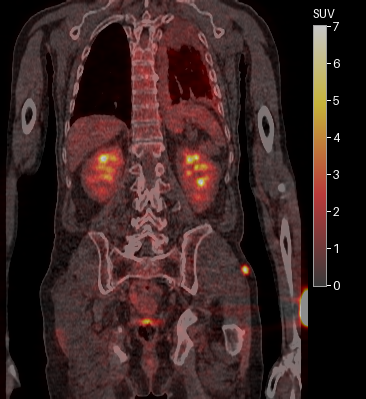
18F-FDG PET/CT, coronal view; PET fused with CT.
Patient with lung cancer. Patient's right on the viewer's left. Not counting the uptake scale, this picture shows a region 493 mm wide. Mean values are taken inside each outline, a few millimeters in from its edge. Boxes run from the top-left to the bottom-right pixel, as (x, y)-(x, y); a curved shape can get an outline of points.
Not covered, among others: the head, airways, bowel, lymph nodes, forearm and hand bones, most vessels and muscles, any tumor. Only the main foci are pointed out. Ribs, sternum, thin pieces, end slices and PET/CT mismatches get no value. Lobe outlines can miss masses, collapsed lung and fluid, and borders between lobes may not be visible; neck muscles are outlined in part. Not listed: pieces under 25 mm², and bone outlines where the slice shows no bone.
The plane lies in the back part of the trunk.
| Structure | Location | Uptake |
|---|---|---|
| left kidney | (175, 146)-(219, 211) | mean SUV 2.2 |
| right kidney | (81, 146)-(123, 199) | mean SUV 2.4 |
| liver | (67, 116)-(123, 169) | mean SUV 1.0 |
| lower lobe of the left lung | (161, 26)-(209, 106) | mean SUV 0.9 |
| lower lobe of the right lung | (70, 39)-(129, 126) | mean SUV 0.2 |
| upper lobe of the left lung | (173, 21)-(192, 31) | - |
| upper lobe of the right lung | (89, 24)-(125, 55) | mean SUV 0.2 |
| pancreas | (205, 146)-(212, 153) | - |
| spleen | (165, 105)-(223, 145) | mean SUV 1.3 |
| left paraspinal muscles | (149, 0)-(166, 18) and (164, 212)-(179, 233) | mean SUV 0.6 |
| right paraspinal muscles | (110, 200)-(135, 237) and (124, 0)-(143, 20) | mean SUV 0.5 |
| left gluteus maximus | (199, 360)-(231, 392) and (242, 300)-(247, 310) | mean SUV 0.3 |
| right gluteus maximus | (53, 277)-(120, 398) | mean SUV 0.4 |
| left gluteus medius | (199, 236)-(247, 317) | mean SUV 0.4 |
| right gluteus medius | (69, 236)-(96, 293) | mean SUV 0.4 |
| left iliac bone | (181, 223)-(211, 293) | mean SUV 0.8 |
| left pelvic bone | (171, 309)-(195, 364) | mean SUV 0.7 |
| right iliac bone | (89, 230)-(111, 293) | mean SUV 0.7 |
| right ischium | (113, 345)-(126, 361) | mean SUV 0.7 |
| right pelvic bone | (118, 328)-(120, 331) | - |
| sacrum | (109, 247)-(181, 287) | mean SUV 0.8 |
| left femur | (223, 322)-(243, 355) | mean SUV 0.5 |
| left humerus | (258, 105)-(273, 153) and (278, 184)-(284, 192) | mean SUV 0.1 |
| right humerus | (21, 97)-(35, 134) | mean SUV 0.2 |
| left scapula | outline (176, 0) (194, 0) (196, 7) (202, 11) (207, 11) (211, 15) (212, 23) (223, 30) (222, 35) (216, 38) (213, 33) (210, 17) (207, 14) (198, 12) (196, 8) (188, 5) (184, 1) | - |
| right scapula | outline (108, 0) (116, 0) (116, 1) (111, 1) (110, 2) (110, 5) (108, 5) (106, 6) (105, 8) (101, 8) (100, 9) (100, 12) (94, 12) (93, 14) (91, 14) (90, 16) (85, 16) (83, 19) (83, 21) (81, 22) (81, 25) (79, 28) (78, 35) (76, 37) (76, 38) (72, 38) (72, 37) (70, 35) (70, 30) (71, 28) (72, 28) (73, 26) (77, 26) (78, 24) (80, 24) (81, 23) (82, 21) (82, 19) (87, 9) (91, 9) (92, 7) (95, 7) (96, 6) (100, 6) (102, 7) (104, 5) (104, 4) (106, 4) (107, 3) | mean SUV 0.4 |
| vertebrae (parts of 16 levels) | (144, 0)-(147, 6) and (142, 11)-(149, 20) and (126, 15)-(162, 29) and (148, 28)-(155, 46) and (133, 30)-(141, 44) and (132, 49)-(153, 61) and (132, 64)-(156, 76) and (132, 77)-(156, 89) and (132, 92)-(157, 106) and (131, 107)-(159, 123) and (132, 124)-(161, 139) and (133, 142)-(162, 156) and (156, 163)-(163, 175) and outline (135, 165) (139, 165) (143, 176) (144, 186) (142, 190) (140, 188) (140, 176) (137, 173) (130, 173) (128, 171) (128, 169) (134, 167) and (130, 178)-(169, 211) and (159, 197)-(165, 209) and (132, 199)-(137, 209) and (173, 202)-(180, 209) and (135, 208)-(162, 229) and (131, 219)-(134, 224) and (162, 219)-(166, 226) and (129, 225)-(165, 243) and (165, 238)-(167, 241) and (128, 242)-(140, 248) and (152, 242)-(159, 250) | mean SUV 1.2 |
| right ribs | outline (112, 15) (119, 15) (121, 21) (112, 21) (111, 23) (108, 23) (91, 38) (91, 34) (98, 24) (105, 21) and (124, 26)-(130, 36) and (129, 41)-(133, 53) and (82, 47)-(89, 59) and (77, 66)-(82, 78) and (73, 82)-(78, 95) and (70, 99)-(73, 111) and (65, 122)-(68, 134) and (130, 144)-(132, 151) and (62, 150)-(65, 162) and (66, 180)-(69, 186) | - |
| left ribs | (163, 15)-(172, 21) and (154, 28)-(161, 40) and (198, 32)-(206, 46) and (152, 43)-(156, 53) and (205, 52)-(211, 65) and (209, 69)-(215, 81) and (213, 84)-(219, 96) and (217, 103)-(222, 115) and (225, 127)-(228, 139) and (229, 152)-(231, 162) and (225, 174)-(228, 181) | - |
On PET there is increased uptake at (186, 155)-(197, 162), (195, 165)-(205, 169) and (196, 178)-(205, 184), in or next to the left kidney (highest among them: peak above the display maximum of SUV 7). Increased uptake in or close to the right kidney lies at (99, 154)-(108, 162), (105, 176)-(109, 179) and (111, 157)-(114, 160); highest among them: peak above the display maximum of SUV 7.
An area of increased uptake lies at the level of the pelvis, 26 cm left of the midline, covering (299, 288)-(307, 325); peak above the display maximum of SUV 7.
There is increased uptake outside the named organs at (242, 266)-(247, 272) (SUV up to 6.9 here). Uptake is also increased at (143, 320)-(150, 323) (SUV up to 5.6 here).